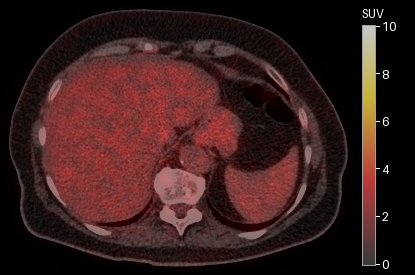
PET/CT with FDG, axial slice; fused image.
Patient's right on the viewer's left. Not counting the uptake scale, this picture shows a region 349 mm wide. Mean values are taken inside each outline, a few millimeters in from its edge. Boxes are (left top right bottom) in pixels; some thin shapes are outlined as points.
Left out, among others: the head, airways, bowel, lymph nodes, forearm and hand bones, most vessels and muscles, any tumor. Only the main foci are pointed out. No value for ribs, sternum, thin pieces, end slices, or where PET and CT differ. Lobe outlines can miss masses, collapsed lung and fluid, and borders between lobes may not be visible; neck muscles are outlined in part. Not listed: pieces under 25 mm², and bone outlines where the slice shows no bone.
Abdomen.
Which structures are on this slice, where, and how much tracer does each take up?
[{"structure": "liver", "location": "(46 53 219 221)", "uptake": "mean SUV 2.2"}, {"structure": "lower lobe of the left lung", "location": "(223 221 271 228)"}, {"structure": "lower lobe of the right lung", "location": "(112 214 140 224)"}, {"structure": "spleen", "location": "(224 147 299 223)", "uptake": "mean SUV 2.1"}, {"structure": "stomach with its contents", "location": "(194 102 242 153)", "uptake": "mean SUV 2.4"}, {"structure": "aorta", "location": "(178 145 209 172)", "uptake": "mean SUV 1.7"}, {"structure": "IVC", "location": "(154 137 163 152)"}, {"structure": "left paraspinal muscles", "location": "(186 225 233 247)", "uptake": "mean SUV 0.6"}, {"structure": "right paraspinal muscles", "location": "(124 222 176 246)", "uptake": "mean SUV 0.8"}, {"structure": "vertebrae (parts of two levels)", "location": "(155 168 203 193) and (174 194 200 203) and (161 205 174 215) and (187 208 200 213) and outline 161,214 163,216 174,216 177,219 183,219 189,214 190,216 200,214 200,218 187,224 180,235 177,227 173,223 163,220"}, {"structure": "right ribs", "location": "(49 81 60 98) and (40 127 45 143) and (46 176 63 203) and (84 224 108 233)"}, {"structure": "left ribs", "location": "(266 65 286 89) and (298 108 306 124) and (306 145 310 163) and (287 184 305 212) and (240 230 265 238)"}]